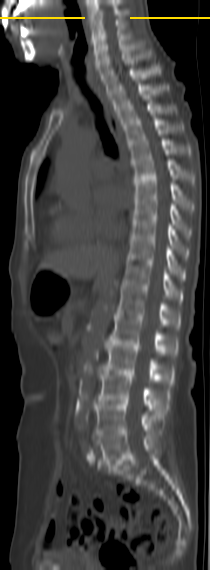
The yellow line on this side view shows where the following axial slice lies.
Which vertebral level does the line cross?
Level: C3.
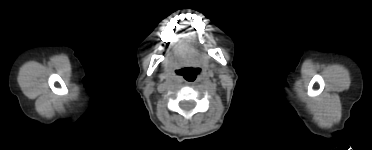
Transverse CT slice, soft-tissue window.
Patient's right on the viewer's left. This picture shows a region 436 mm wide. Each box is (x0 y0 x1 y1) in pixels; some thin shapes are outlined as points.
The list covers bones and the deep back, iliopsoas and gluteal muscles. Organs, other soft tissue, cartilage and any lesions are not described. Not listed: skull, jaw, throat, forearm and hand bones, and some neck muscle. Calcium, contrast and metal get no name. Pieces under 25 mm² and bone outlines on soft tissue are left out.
Part of C2: (181 87 191 90). C3 vertebra at (164 90 209 118). Left humerus: (308 75 324 95). Right humerus at (49 74 66 94).